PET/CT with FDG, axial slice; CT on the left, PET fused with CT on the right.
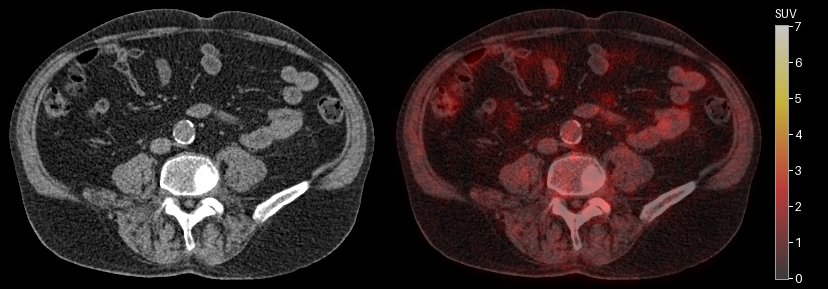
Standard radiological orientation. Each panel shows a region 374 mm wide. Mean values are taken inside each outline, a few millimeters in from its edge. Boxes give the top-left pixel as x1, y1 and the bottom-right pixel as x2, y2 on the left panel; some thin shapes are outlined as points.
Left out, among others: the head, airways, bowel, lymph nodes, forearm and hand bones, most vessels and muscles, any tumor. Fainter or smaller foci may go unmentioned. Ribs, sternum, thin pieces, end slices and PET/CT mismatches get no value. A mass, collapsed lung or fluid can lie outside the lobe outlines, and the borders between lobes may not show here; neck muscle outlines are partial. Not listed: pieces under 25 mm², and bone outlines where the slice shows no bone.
Level of the iliac crests.
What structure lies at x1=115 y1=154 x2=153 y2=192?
Right psoas, SUVmean 1.1.
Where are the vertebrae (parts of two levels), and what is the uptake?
At x1=160 y1=156 x2=216 y2=195 and x1=203 y1=197 x2=222 y2=213 and outline 169,202 183,214 191,216 203,205 214,211 190,228 193,239 191,249 186,246 185,231 177,217 166,213; SUVmean 1.4.
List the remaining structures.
Inferior vena cava: x1=151 y1=137 x2=170 y2=153; SUVmean 1.1
Left deep back muscles: x1=197 y1=217 x2=250 y2=262; SUVmean 0.8
Right deep back muscles: x1=120 y1=211 x2=181 y2=261; SUVmean 0.9
Aorta: x1=172 y1=120 x2=194 y2=144; SUVmean 1.6
Left ilium: outline 305,180 310,182 307,189 264,221 257,222 252,218 260,203; SUVmean 0.7
Left psoas: x1=223 y1=148 x2=264 y2=189; SUVmean 1.0